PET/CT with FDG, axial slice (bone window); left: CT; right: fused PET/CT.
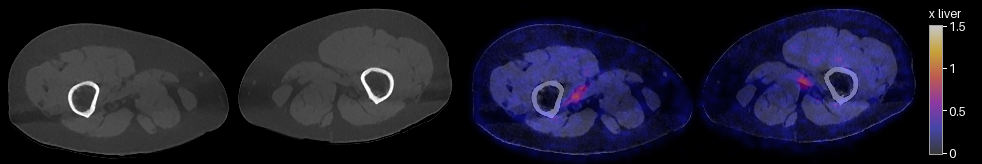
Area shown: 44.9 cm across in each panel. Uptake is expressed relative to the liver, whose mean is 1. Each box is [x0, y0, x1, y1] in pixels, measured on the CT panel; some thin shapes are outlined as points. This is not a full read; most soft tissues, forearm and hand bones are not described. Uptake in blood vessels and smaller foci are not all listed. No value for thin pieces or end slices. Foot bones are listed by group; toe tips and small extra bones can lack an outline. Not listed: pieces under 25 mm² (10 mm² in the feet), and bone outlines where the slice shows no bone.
Thigh level.
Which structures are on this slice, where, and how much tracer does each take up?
Left femur, [361, 65, 394, 103], about 0.1 x liver. Right femur [66, 79, 99, 116]: about 0.1 x liver.